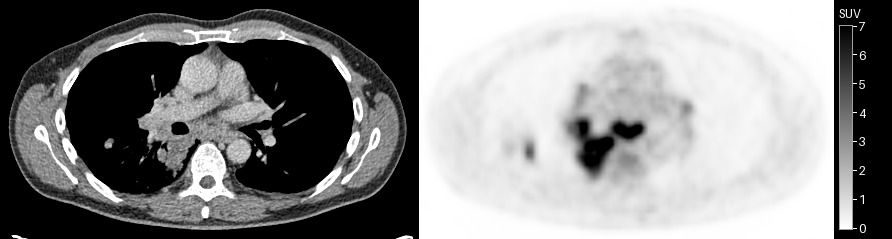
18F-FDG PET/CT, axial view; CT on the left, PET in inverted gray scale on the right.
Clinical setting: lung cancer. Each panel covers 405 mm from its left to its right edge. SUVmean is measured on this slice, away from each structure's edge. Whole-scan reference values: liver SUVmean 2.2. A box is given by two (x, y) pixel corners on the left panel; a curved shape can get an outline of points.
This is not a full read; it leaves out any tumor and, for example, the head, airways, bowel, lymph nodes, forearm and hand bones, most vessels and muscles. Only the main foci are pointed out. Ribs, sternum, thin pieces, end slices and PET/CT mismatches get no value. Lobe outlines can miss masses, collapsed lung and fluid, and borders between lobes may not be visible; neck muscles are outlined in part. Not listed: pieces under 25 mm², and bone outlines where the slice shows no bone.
Thoracic level.
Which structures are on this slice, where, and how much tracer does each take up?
Left lower lobe (237, 134)-(345, 194): SUVmean 0.5, well below the liver. The right lower lobe is at (77, 131)-(158, 185), SUVmean 0.6, well below the liver. The left upper lobe is at (220, 40)-(353, 142), SUVmean 0.3, well below the liver. Right upper lobe (66, 43)-(207, 146): SUVmean 0.3, well below the liver. Aorta (180, 57)-(216, 91) and (226, 138)-(251, 162): SUVmean 1.6, below the liver. The pulmonary artery is at outline (225, 61) (237, 61) (244, 67) (242, 85) (233, 94) (221, 97) (207, 111) (191, 119) (170, 125) (158, 123) (157, 115) (161, 109) (213, 92) (221, 64) and (266, 135)-(276, 145), SUVmean 1.6, below the liver. Left deep back muscles, (211, 198)-(256, 217), SUVmean 1.0. Right deep back muscles, (158, 197)-(200, 216), SUVmean 0.9. Left scapula: (343, 128)-(379, 182). Right scapula: outline (39, 125) (43, 126) (47, 132) (53, 154) (76, 181) (73, 181) (55, 160) (47, 144) (36, 137) (35, 129). Sternum: (194, 30)-(231, 42). Vertebrae (parts of two levels), (178, 144)-(234, 200) and (201, 206)-(208, 216), SUVmean 2.6. Right ribs: (108, 34)-(144, 50) and (63, 69)-(77, 94) and (57, 111)-(63, 133) and (63, 140)-(76, 163) and (88, 174)-(122, 202). Left ribs: (278, 32)-(305, 43) and (332, 57)-(350, 80) and (354, 98)-(362, 122) and (348, 132)-(357, 156) and (309, 169)-(339, 197).
An area of increased uptake lies in the chest, right of the midline, next to the pulmonary artery and the spine, covering (148, 118)-(227, 178); peak above SUV 7, the top of the scale. There is a focus of increased uptake in the right lung field, in or next to the right lower lobe (peak SUV 4.7 in this picture), at (106, 144)-(114, 158). A focus of increased uptake lies in the right lung field, at (162, 86)-(165, 94); peak SUV 3.3 in this picture. Focal uptake in the chest, left of the midline, next to the left upper lobe, at (265, 105)-(270, 111): peak SUV 3.3 in this picture.